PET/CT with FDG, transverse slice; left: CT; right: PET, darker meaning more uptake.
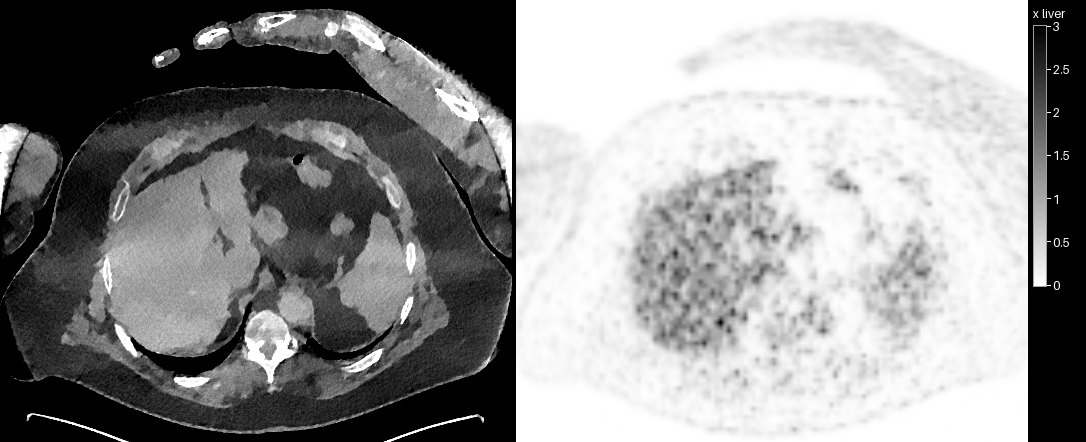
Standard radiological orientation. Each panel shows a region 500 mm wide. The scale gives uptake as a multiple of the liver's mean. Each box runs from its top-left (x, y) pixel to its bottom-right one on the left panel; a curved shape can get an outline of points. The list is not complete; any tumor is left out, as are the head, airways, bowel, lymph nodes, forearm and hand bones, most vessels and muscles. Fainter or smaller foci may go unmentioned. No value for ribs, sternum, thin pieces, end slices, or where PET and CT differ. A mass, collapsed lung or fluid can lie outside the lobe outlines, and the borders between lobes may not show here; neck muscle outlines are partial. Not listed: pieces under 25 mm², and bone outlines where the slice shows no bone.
Lower chest and upper abdomen.
Right adrenal gland at (227, 289) to (237, 307). Liver (110, 149) to (258, 356): mean uptake on this slice 1.1 times the whole liver's mean. Left lower lobe at outline (308, 338) (332, 354) (352, 354) (375, 343) (369, 350) (357, 356) (344, 359) (335, 357) (333, 359) (332, 357) (322, 357) (316, 353) (315, 349) (307, 342). The right lower lobe is at outline (241, 329) (228, 356) (209, 370) (197, 373) (181, 373) (159, 366) (140, 350) (161, 357) (194, 360) (215, 354). Spleen, (339, 212) to (407, 330), mean uptake 0.7 times the liver's. Stomach (249, 205) to (286, 241): mean uptake 0.6 times the liver's; in or next to it: peak uptake 2.1 times the liver's mean. The aorta is at (278, 292) to (307, 322), mean uptake 0.8 times the liver's. Inferior vena cava (229, 268) to (252, 288): mean uptake 1.4 times the liver's. The portal and splenic vein is at (206, 245) to (221, 259). Left deep back muscles, (277, 361) to (336, 389), mean uptake 0.2 times the liver's. Right deep back muscles (204, 364) to (265, 400): mean uptake 0.3 times the liver's. Vertebrae (parts of two levels), (245, 312) to (291, 359) and (252, 355) to (291, 388), mean uptake 0.6 times the liver's. Right ribs: (112, 192) to (127, 220) and (103, 259) to (111, 292) and (115, 324) to (137, 355) and (174, 376) to (208, 386). The left ribs are at (388, 193) to (399, 206) and (406, 243) to (414, 272) and (401, 298) to (411, 323) and outline (380, 349) (379, 357) (365, 368) (352, 372) (343, 369) (343, 367) (351, 366).